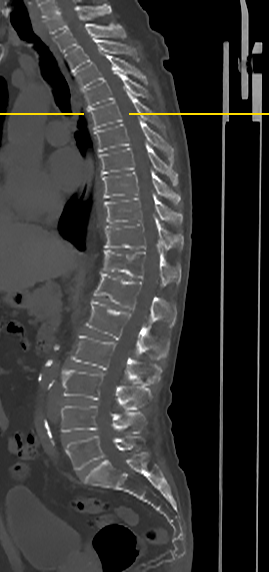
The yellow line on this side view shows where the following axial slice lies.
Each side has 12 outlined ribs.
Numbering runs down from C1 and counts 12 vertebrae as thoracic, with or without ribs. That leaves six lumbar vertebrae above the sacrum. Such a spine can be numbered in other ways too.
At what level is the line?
The line runs through the body of T6.
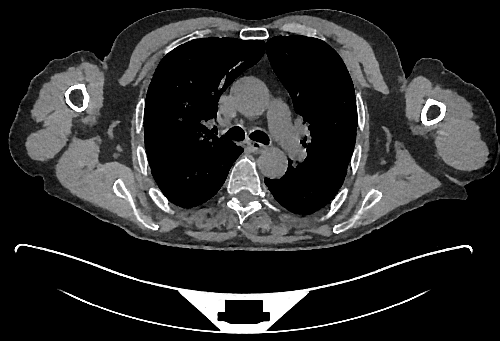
Axial CT, soft-tissue window.
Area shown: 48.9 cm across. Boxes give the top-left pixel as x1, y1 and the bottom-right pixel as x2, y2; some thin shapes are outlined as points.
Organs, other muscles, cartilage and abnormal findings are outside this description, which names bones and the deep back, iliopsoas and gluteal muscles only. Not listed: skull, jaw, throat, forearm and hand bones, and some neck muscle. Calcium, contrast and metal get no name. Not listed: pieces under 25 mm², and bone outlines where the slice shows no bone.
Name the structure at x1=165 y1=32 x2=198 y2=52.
Right 3rd rib.
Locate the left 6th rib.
At x1=322 y1=189 x2=347 y2=220.
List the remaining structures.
Right scapula: outline 118,180 130,195 140,217 146,223 157,226 156,229 144,226 135,216 132,207 115,194 114,184
Right 4th rib: x1=135 y1=99 x2=144 y2=132
Left deep back muscles: x1=246 y1=213 x2=284 y2=235
Right humerus: x1=65 y1=83 x2=88 y2=111
Left 4th rib: x1=357 y1=93 x2=364 y2=129
Left 7th rib: x1=261 y1=194 x2=275 y2=209
Right 5th rib: x1=137 y1=147 x2=147 y2=174
Left humerus: x1=422 y1=98 x2=446 y2=125
T6 vertebra: x1=226 y1=160 x2=262 y2=194 and x1=227 y1=203 x2=260 y2=225
Left 5th rib: x1=351 y1=145 x2=361 y2=174
Sternum: x1=240 y1=28 x2=268 y2=39
Part of T7: x1=229 y1=200 x2=239 y2=205 and x1=249 y1=201 x2=259 y2=205
Right 6th rib: x1=149 y1=189 x2=173 y2=212
Right deep back muscles: x1=202 y1=209 x2=236 y2=231
Left scapula: outline 372,190 377,190 380,194 378,202 367,209 345,231 336,232 336,224 351,220